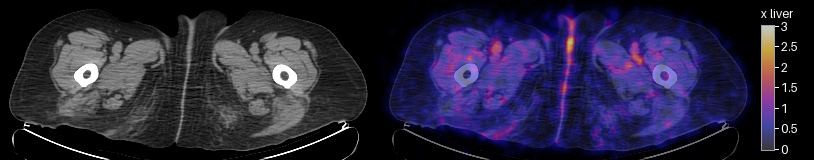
[18F]FDG PET/CT, axial view; CT on the left, PET fused with CT on the right.
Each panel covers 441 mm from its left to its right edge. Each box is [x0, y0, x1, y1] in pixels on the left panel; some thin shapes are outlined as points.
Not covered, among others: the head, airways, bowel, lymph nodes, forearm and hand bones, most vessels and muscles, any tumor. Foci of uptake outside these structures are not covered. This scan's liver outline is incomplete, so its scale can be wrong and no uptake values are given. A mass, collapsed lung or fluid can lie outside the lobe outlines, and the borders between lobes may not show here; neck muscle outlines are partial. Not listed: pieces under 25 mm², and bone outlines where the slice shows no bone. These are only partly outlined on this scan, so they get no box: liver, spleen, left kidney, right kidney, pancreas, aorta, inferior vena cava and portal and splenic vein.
Upper thighs.
Labeled structures:
- Left gluteus maximus: [271, 96, 304, 128]
- Right gluteus maximus: [67, 96, 93, 110]
- Left femur: [273, 64, 296, 87]
- Right femur: [74, 63, 97, 86]